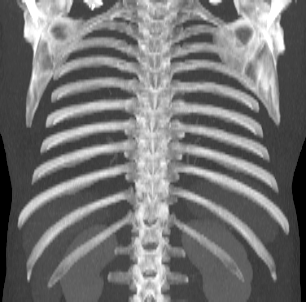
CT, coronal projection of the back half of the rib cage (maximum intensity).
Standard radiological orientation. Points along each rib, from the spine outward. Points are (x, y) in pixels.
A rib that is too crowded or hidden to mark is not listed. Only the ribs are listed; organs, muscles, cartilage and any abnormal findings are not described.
Right 2nd rib: (87, 21)
Right 3rd rib: (127, 28) (106, 25)
Right 4th rib: (125, 48) (105, 41) (84, 44)
Right 5th rib: (125, 65) (104, 60) (83, 62)
Right 6th rib: (125, 84) (105, 81) (84, 85)
Right 7th rib: (125, 103) (104, 105) (83, 109)
Right 8th rib: (124, 125) (103, 126) (82, 131)
Right 9th rib: (123, 145) (102, 149) (81, 155)
Right 10th rib: (123, 169) (102, 174) (81, 182)
Right 11th rib: (122, 195) (101, 202) (80, 213)
Right 12th rib: (121, 222) (100, 237) (79, 252)
Left 1st rib: (187, 7) (207, 12)
Left 2nd rib: (186, 16)
Left 3rd rib: (185, 33) (206, 29)
Left 4th rib: (183, 50) (204, 46)
Left 5th rib: (183, 65) (204, 64) (224, 71)
Left 6th rib: (184, 86) (205, 86) (225, 90)
Left 7th rib: (183, 107) (204, 109) (224, 114)
Left 8th rib: (182, 128) (203, 130) (224, 137)
Left 9th rib: (182, 148) (202, 151) (223, 159)
Left 10th rib: (181, 167) (202, 172) (222, 180)
Left 11th rib: (180, 192) (201, 200) (222, 212)
Left 12th rib: (180, 225) (200, 238) (221, 254)